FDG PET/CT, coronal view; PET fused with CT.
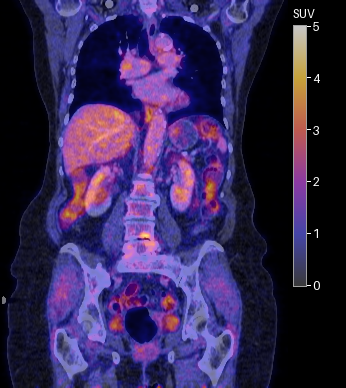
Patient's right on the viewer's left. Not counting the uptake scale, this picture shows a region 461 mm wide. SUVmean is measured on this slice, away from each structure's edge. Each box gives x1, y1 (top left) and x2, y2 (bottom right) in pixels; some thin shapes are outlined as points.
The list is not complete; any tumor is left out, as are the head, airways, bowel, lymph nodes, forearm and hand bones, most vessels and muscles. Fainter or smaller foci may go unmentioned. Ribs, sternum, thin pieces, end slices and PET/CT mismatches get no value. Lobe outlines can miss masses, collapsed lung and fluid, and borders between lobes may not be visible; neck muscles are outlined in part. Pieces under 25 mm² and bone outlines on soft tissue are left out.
The plane lies in the middle of the trunk.
On this slice:
Left adrenal gland: x1=164 y1=144 x2=171 y2=156
Right adrenal gland: x1=120 y1=148 x2=126 y2=156
Left kidney: x1=169 y1=161 x2=194 y2=211; SUVmean about 2.4
Right kidney: x1=85 y1=167 x2=110 y2=216; SUVmean about 2.2
Liver: x1=62 y1=105 x2=133 y2=173; SUVmean about 2.6
Left lower lobe: x1=168 y1=86 x2=223 y2=125; SUVmean about 0.5
Right lower lobe: x1=70 y1=86 x2=139 y2=115; SUVmean about 0.5
Right middle lobe: x1=76 y1=73 x2=121 y2=87
Left upper lobe: x1=160 y1=17 x2=222 y2=89; SUVmean about 0.5
Right upper lobe: x1=76 y1=15 x2=140 y2=81; SUVmean about 0.5
Pancreas: x1=184 y1=156 x2=194 y2=160
Spleen: x1=217 y1=139 x2=225 y2=153
Stomach: x1=168 y1=120 x2=197 y2=149; SUVmean about 1.5
Myocardium: x1=179 y1=96 x2=184 y2=104
Left atrium: x1=134 y1=75 x2=174 y2=102; SUVmean about 1.7
Aorta: x1=143 y1=114 x2=164 y2=166 and x1=155 y1=37 x2=171 y2=48; SUVmean about 2.1
Inferior vena cava: x1=130 y1=129 x2=134 y2=143
Portal and splenic vein: x1=189 y1=150 x2=195 y2=155
Pulmonary artery: x1=121 y1=60 x2=148 y2=78 and x1=159 y1=52 x2=176 y2=66; SUVmean about 1.9
Left gluteus medius: x1=201 y1=251 x2=238 y2=325; SUVmean about 1.2
Right gluteus medius: x1=48 y1=253 x2=79 y2=331; SUVmean about 1.4
Left gluteus minimus: outline 203,291 206,292 206,295 211,302 216,321 212,320 211,318
Right gluteus minimus: outline 81,289 83,291 83,295 81,303 78,307 75,321 72,325 65,327 73,316 74,307 78,301
Left psoas: x1=158 y1=197 x2=178 y2=246; SUVmean about 0.8
Left iliacus: x1=183 y1=249 x2=194 y2=261
Right psoas: x1=102 y1=195 x2=123 y2=248; SUVmean about 1.0
Right iliacus: x1=81 y1=251 x2=98 y2=267
Left ilium and acetabulum: outline 207,240 213,240 223,249 212,250 199,261 197,266 197,282 199,283 199,291 203,301 206,304 208,316 206,320 200,320 194,324 197,330 195,335 197,336 183,340 181,332 187,306 187,296 179,286 179,281 181,280 184,266 188,268 192,265; SUVmean about 0.9
Left inferior pubic (ischiopubic) ramus: x1=167 y1=351 x2=173 y2=363
Right ilium and acetabulum: outline 65,244 73,244 84,263 92,270 98,264 105,279 105,286 98,292 97,296 98,312 105,330 103,342 89,338 87,326 77,318 79,307 85,295 85,277 83,268 73,255 69,252 60,252 60,247; SUVmean about 1.1
Right inferior pubic (ischiopubic) ramus: x1=112 y1=352 x2=119 y2=363
Sacrum: x1=118 y1=255 x2=182 y2=282 and x1=101 y1=270 x2=108 y2=280; SUVmean about 1.5
Left clavicle: x1=191 y1=6 x2=196 y2=10
Right clavicle: x1=106 y1=0 x2=111 y2=6
Left femur: x1=193 y1=317 x2=233 y2=385; SUVmean about 0.7
Right femur: x1=53 y1=328 x2=86 y2=378 and x1=80 y1=322 x2=89 y2=331; SUVmean about 0.7
Left humerus: x1=226 y1=0 x2=247 y2=21; SUVmean about 0.6
Right humerus: x1=56 y1=0 x2=80 y2=16; SUVmean about 0.7
Vertebrae (parts of 7 levels): x1=139 y1=0 x2=155 y2=8 and x1=143 y1=9 x2=154 y2=14 and x1=140 y1=172 x2=150 y2=177 and x1=131 y1=182 x2=155 y2=198 and x1=124 y1=201 x2=156 y2=218 and x1=124 y1=221 x2=153 y2=239 and x1=122 y1=240 x2=159 y2=256; SUVmean about 1.8
Right ribs: x1=106 y1=15 x2=115 y2=20 and x1=90 y1=24 x2=96 y2=31 and x1=78 y1=41 x2=82 y2=48 and x1=73 y1=56 x2=76 y2=63 and x1=71 y1=67 x2=73 y2=74 and x1=71 y1=79 x2=75 y2=87 and x1=68 y1=94 x2=72 y2=102 and x1=64 y1=114 x2=68 y2=125 and x1=59 y1=139 x2=61 y2=147 and x1=59 y1=167 x2=62 y2=173
Left ribs: x1=183 y1=17 x2=192 y2=21 and x1=203 y1=26 x2=210 y2=31 and x1=216 y1=41 x2=219 y2=48 and x1=220 y1=54 x2=224 y2=61 and x1=223 y1=67 x2=225 y2=74 and x1=221 y1=79 x2=225 y2=87 and x1=221 y1=97 x2=224 y2=106 and x1=224 y1=118 x2=227 y2=128 and x1=228 y1=144 x2=231 y2=153 and x1=226 y1=171 x2=229 y2=177 and x1=221 y1=191 x2=223 y2=196